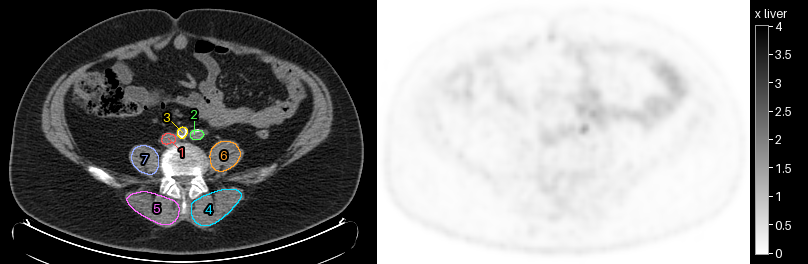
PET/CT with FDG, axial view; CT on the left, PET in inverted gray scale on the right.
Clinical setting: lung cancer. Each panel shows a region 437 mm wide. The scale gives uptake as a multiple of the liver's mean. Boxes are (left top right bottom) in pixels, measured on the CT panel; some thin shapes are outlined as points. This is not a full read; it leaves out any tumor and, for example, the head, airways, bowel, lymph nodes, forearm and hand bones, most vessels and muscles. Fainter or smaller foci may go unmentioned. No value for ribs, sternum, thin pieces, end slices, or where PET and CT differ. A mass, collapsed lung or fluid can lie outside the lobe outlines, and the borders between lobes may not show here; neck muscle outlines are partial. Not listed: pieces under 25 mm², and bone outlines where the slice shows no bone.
Lower abdomen, at the iliac crests.
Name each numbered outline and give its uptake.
1: IVC
2: left common iliac artery
3: right common iliac artery
4: left paraspinal muscles, about 0.3 x liver
5: right paraspinal muscles, about 0.2 x liver
6: left psoas muscle, about 0.3 x liver
7: right psoas muscle, about 0.2 x liver
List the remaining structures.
Right iliac bone: (90 167 109 181)
Vertebrae (parts of two levels): (160 147 207 193) and (168 185 179 197) and (189 185 201 198)